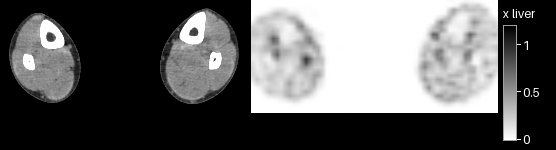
PET/CT with FDG, axial view; left: CT; right: PET, darker meaning more uptake.
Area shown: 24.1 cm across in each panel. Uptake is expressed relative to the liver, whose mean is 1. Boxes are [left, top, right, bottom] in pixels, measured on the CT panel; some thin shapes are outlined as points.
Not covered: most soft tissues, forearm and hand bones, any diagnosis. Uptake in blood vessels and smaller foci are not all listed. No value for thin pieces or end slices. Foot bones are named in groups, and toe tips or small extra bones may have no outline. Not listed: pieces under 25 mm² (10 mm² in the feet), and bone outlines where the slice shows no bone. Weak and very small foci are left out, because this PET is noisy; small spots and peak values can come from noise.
Lower legs.
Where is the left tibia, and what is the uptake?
At [180, 11, 205, 45]; about 0.3 x liver.
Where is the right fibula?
At [23, 54, 34, 70].
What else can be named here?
Right tibia: [40, 19, 63, 49]; about 0.4 x liver
Left fibula: [209, 52, 221, 69]